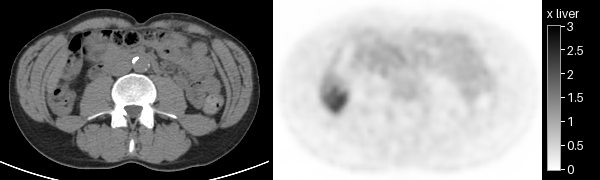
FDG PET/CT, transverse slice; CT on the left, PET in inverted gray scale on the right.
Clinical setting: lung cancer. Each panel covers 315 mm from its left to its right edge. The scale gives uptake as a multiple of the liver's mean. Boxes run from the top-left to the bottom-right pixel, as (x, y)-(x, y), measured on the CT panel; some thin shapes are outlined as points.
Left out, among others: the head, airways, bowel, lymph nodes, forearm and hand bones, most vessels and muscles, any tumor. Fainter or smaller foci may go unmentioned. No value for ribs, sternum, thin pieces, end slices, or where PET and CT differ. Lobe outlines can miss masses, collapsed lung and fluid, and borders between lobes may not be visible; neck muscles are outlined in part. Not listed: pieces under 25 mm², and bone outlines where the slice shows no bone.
Abdomen.
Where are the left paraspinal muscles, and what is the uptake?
At (138, 123)-(187, 160); about 0.3 x liver.
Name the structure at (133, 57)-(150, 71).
Aorta.
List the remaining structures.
Liver: (47, 47)-(69, 92); here 0.7 times the whole liver's mean
Vertebrae (parts of two levels): (89, 74)-(155, 127) and (166, 114)-(175, 117) and (139, 116)-(146, 124) and (118, 117)-(125, 125) and (129, 142)-(133, 151); about 0.7 x liver
Right psoas muscle: (80, 76)-(111, 114); about 0.4 x liver
Right paraspinal muscles: (78, 125)-(127, 160); about 0.3 x liver
Left psoas muscle: (155, 77)-(184, 113); about 0.3 x liver
IVC: (112, 62)-(130, 74)
There is also increased uptake at (60, 97)-(69, 108) (up to 2.2 x liver), outside the named organs.